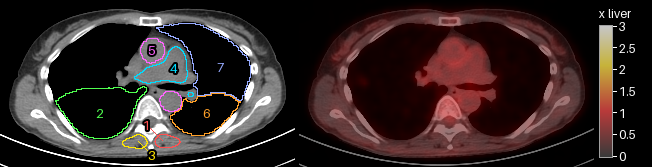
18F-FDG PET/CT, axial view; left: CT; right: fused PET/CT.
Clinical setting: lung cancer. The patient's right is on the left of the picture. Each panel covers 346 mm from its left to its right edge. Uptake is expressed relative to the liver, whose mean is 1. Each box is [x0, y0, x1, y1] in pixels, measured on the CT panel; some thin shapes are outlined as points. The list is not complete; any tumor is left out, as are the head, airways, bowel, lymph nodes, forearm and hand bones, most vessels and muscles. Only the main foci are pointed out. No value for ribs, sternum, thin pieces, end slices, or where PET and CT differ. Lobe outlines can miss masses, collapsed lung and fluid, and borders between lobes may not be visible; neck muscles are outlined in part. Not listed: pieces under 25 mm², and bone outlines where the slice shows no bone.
Chest.
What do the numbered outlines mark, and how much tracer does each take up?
1: left paraspinal muscles, about 0.3 x liver
2: lower lobe of the right lung, about 0.2 x liver
3: right paraspinal muscles, about 0.3 x liver
4: pulmonary artery, about 0.7 x liver
5: aorta, about 0.7 x liver
6: lower lobe of the left lung, about 0.2 x liver
7: upper lobe of the left lung, about 0.2 x liver
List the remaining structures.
Upper lobe of the right lung: [49, 24, 149, 99]; about 0.2 x liver
Left scapula: [226, 96, 269, 132]
Right scapula: [31, 109, 79, 142]
Sternum: [139, 17, 160, 25]
Vertebra: [136, 96, 162, 119] and [135, 125, 168, 140]; about 0.8 x liver
Right ribs: [71, 28, 90, 42] and [48, 51, 58, 62] and [41, 67, 47, 79] and [45, 86, 52, 101] and [57, 111, 76, 134] and [122, 118, 135, 135]
Left ribs: [210, 27, 228, 37] and [241, 46, 251, 56] and [251, 64, 256, 74] and [245, 82, 252, 101] and [208, 113, 236, 137]